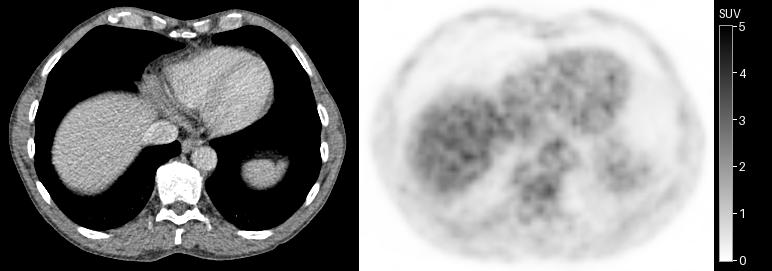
PET/CT with FDG, transverse slice; left: CT; right: PET, darker meaning more uptake.
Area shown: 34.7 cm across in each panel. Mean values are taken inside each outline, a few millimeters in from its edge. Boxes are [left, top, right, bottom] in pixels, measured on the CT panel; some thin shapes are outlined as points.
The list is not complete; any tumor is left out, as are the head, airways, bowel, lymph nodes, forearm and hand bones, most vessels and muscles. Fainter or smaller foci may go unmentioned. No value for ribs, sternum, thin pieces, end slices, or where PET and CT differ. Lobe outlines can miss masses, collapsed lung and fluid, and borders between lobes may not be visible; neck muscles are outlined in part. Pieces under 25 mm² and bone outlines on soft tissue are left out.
Lower chest and upper abdomen.
Outlined structures:
Liver: [51, 92, 156, 192]; SUVmean 2.5
Left lower lobe: [205, 84, 321, 229]; SUVmean 0.6
Right lower lobe: outline 71,72 112,73 130,78 133,86 106,86 86,94 71,103 56,121 48,143 48,165 66,192 85,200 103,195 125,195 106,193 122,188 114,187 121,186 117,185 119,181 146,149 174,141 179,144 175,156 155,170 152,191 142,208 132,219 113,228 86,228 69,219 39,179 34,163 36,113 46,81 48,77; SUVmean 0.7
Right middle lobe: [49, 26, 182, 77]; SUVmean 0.2
Left upper lobe: outline 246,26 261,27 286,44 306,72 309,83 293,86 276,97 276,73 258,49 245,43 222,43 214,39 217,33; SUVmean 0.2
Spleen: [242, 160, 287, 188]
Myocardium: outline 251,53 266,58 275,73 272,103 250,125 225,134 216,132 205,122 202,107 223,75; SUVmean 1.7
Left ventricle: [225, 61, 267, 116]; SUVmean 1.8
Right ventricle: [170, 46, 250, 108]; SUVmean 1.7
Aorta: [191, 146, 216, 169]; SUVmean 1.7
Inferior vena cava: [142, 121, 178, 143]; SUVmean 2.1
Left deep back muscles: [183, 223, 239, 249]; SUVmean 0.7
Right deep back muscles: [116, 223, 173, 249]; SUVmean 0.8
Vertebrae (parts of two levels): [157, 164, 201, 202] and [157, 209, 204, 223] and [176, 229, 181, 243]; SUVmean 2.4
Right ribs: [43, 50, 61, 72] and [29, 100, 38, 119] and [28, 138, 33, 156] and [36, 181, 48, 202] and [77, 227, 107, 237]
Left ribs: [291, 44, 310, 74] and [317, 104, 327, 123] and [320, 143, 327, 160] and [307, 183, 318, 203] and [239, 230, 272, 237]